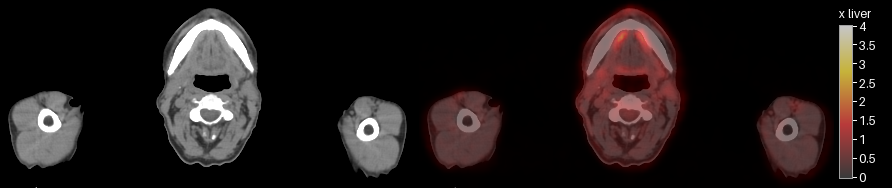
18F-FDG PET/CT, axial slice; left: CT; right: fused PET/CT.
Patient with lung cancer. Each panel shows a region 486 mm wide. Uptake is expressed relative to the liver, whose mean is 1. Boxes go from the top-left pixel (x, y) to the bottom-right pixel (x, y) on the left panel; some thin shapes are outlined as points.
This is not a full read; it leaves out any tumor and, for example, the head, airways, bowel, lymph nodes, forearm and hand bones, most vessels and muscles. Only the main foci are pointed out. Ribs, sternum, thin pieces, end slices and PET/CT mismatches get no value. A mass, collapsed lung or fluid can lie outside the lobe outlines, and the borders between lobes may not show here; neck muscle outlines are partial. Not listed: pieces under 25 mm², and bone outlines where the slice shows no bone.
Level of the upper cervical spine.
On this slice:
Left humerus: (357, 118) to (378, 141); mean uptake 0.2 times the liver's
Right humerus: (38, 109) to (60, 132); mean uptake 0.2 times the liver's
Cervical vertebra: (190, 95) to (231, 124)
Focal uptake at the level of the upper neck, over 4 cm in front of the spine, near the midline, at (197, 32) to (206, 42): peak uptake 2.0 times the liver's mean.